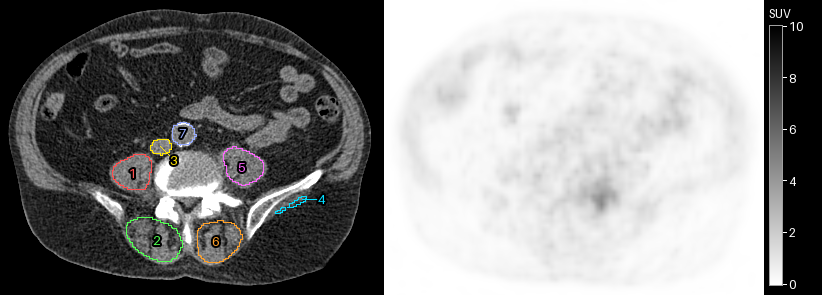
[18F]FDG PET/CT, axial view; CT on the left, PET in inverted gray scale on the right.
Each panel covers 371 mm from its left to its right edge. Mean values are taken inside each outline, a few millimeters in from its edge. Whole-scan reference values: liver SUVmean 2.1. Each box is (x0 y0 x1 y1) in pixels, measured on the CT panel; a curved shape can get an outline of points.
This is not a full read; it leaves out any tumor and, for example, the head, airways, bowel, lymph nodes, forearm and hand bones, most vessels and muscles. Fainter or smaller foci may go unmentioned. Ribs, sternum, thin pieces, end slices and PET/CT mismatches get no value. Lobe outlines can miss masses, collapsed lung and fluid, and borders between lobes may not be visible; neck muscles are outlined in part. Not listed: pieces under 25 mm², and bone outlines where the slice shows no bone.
Level of the iliac crests.
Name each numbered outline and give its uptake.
1: right psoas, SUVmean about 1.0
2: right deep back muscles, SUVmean about 0.8
3: inferior vena cava, SUVmean about 1.5, below the liver
4: left gluteus medius
5: left psoas, SUVmean about 1.1
6: left deep back muscles, SUVmean about 0.8
7: aorta, SUVmean about 1.4, below the liver
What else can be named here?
Left ilium: outline 317,170 323,172 316,182 278,201 247,238 247,214 258,200 300,182; SUVmean about 1.1
Right ilium: outline 90,188 99,190 119,203 123,211 120,218 116,218 87,190
Vertebrae (parts of two levels): (155 162 172 187) and outline 215,180 219,185 212,193 220,191 239,199 237,206 221,201 219,210 210,209 203,207 200,195 170,195 172,206 163,207 160,216 155,213 160,199 169,196 170,191 205,186 and (161 208 177 221) and (200 210 211 216) and (183 225 189 242)
Focal uptake in the spine, at (212 194 220 207): peak SUV 4.6 in this picture.